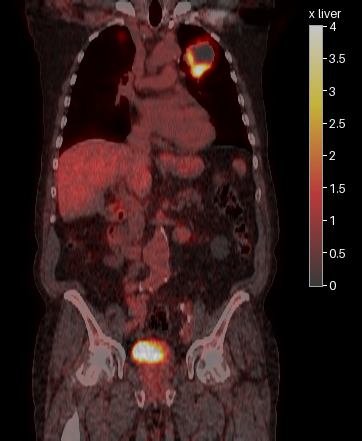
[18F]FDG PET/CT, coronal view; fused image.
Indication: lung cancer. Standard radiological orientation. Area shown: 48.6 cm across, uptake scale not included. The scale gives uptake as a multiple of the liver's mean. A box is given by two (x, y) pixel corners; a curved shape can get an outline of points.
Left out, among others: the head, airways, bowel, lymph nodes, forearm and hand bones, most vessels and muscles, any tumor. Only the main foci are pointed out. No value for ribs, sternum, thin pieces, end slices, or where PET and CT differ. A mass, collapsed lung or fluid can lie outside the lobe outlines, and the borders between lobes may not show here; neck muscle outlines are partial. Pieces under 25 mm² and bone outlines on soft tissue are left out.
The plane lies in the middle of the trunk.
| Structure | Location | Uptake |
|---|---|---|
| urinary bladder | (131, 341)-(173, 365) | peak above 4 times the liver's mean, the top of the scale |
| left kidney | (212, 238)-(224, 252) | - |
| liver | (58, 138)-(151, 221) | mean uptake on this slice 1.0 times the whole liver's mean |
| left lower lobe | (214, 109)-(251, 152) | mean uptake 0.1 times the liver's |
| right lower lobe | (60, 122)-(129, 152) | mean uptake 0.3 times the liver's |
| right middle lobe | (64, 91)-(129, 130) | mean uptake 0.2 times the liver's |
| left upper lobe | (179, 41)-(238, 121) and (178, 25)-(205, 52) | mean uptake 0.2 times the liver's |
| right upper lobe | (72, 28)-(135, 96) | mean uptake 0.2 times the liver's |
| pancreas | (124, 210)-(143, 243) and (179, 188)-(200, 205) | mean uptake 0.5 times the liver's |
| spleen | (233, 163)-(244, 174) | - |
| stomach | (165, 156)-(204, 180) | mean uptake 0.8 times the liver's |
| left thyroid lobe | (161, 0)-(169, 24) | - |
| right thyroid lobe | (140, 0)-(147, 21) | - |
| myocardium | outline (188, 106) (201, 106) (202, 109) (206, 109) (215, 131) (214, 140) (204, 146) (203, 149) (196, 149) (195, 152) (183, 152) (182, 149) (177, 149) (173, 143) (175, 141) (176, 144) (196, 144) (207, 133) (200, 115) (194, 115) (193, 112) (185, 112) | mean uptake 0.5 times the liver's |
| left atrium | (139, 97)-(183, 140) | mean uptake 0.7 times the liver's |
| right atrium | (133, 125)-(149, 140) | mean uptake 0.7 times the liver's |
| left ventricle | (173, 113)-(206, 143) | mean uptake 0.7 times the liver's |
| aorta | (144, 222)-(168, 284) and (149, 41)-(178, 65) | mean uptake 0.7 times the liver's |
| left iliac artery | (180, 303)-(190, 334) | - |
| left common iliac artery | (149, 285)-(157, 293) | - |
| right common iliac artery | (125, 281)-(151, 293) | - |
| right iliac artery | (126, 319)-(136, 327) | - |
| left iliac vein | (182, 332)-(189, 343) | - |
| right iliac vein | (124, 325)-(129, 337) | - |
| inferior vena cava | (127, 128)-(150, 155) | mean uptake 0.7 times the liver's |
| portal and splenic vein | (118, 185)-(143, 212) and (177, 200)-(184, 209) | mean uptake 0.7 times the liver's |
| pulmonary artery | (136, 69)-(175, 90) | mean uptake 0.8 times the liver's |
| left gluteus medius | (241, 310)-(259, 356) | mean uptake 0.2 times the liver's |
| right gluteus medius | (51, 313)-(71, 362) | mean uptake 0.2 times the liver's |
| left gluteus minimus | (229, 310)-(243, 359) | mean uptake 0.2 times the liver's |
| right gluteus minimus | (69, 303)-(83, 352) | mean uptake 0.2 times the liver's |
| left iliopsoas | (190, 300)-(228, 340) and (221, 388)-(231, 402) | mean uptake 0.2 times the liver's |
| right iliopsoas | (89, 307)-(123, 340) and (82, 391)-(89, 402) | mean uptake 0.2 times the liver's |
| left ilium and acetabulum | outline (234, 294) (247, 294) (247, 299) (243, 299) (239, 306) (235, 307) (228, 319) (222, 341) (222, 352) (219, 353) (219, 356) (208, 356) (207, 359) (201, 359) (200, 362) (196, 359) (192, 366) (192, 377) (189, 377) (186, 365) (188, 350) (195, 341) (203, 341) (204, 338) (210, 337) | mean uptake 0.4 times the liver's |
| left inferior pubic (ischiopubic) ramus | (166, 388)-(174, 406) | - |
| right ilium and acetabulum | outline (66, 291) (76, 291) (79, 294) (88, 312) (91, 313) (98, 325) (101, 334) (105, 338) (110, 338) (111, 341) (116, 341) (124, 350) (124, 365) (121, 377) (119, 377) (116, 362) (111, 362) (110, 359) (102, 359) (101, 356) (93, 356) (92, 350) (89, 349) (90, 341) (84, 316) (81, 315) (74, 302) (71, 302) (70, 299) (65, 299) (64, 294) | mean uptake 0.4 times the liver's |
| right inferior pubic (ischiopubic) ramus | (135, 391)-(144, 406) | - |
| left clavicle | (174, 3)-(189, 15) | - |
| right clavicle | (116, 0)-(134, 15) | - |
| left femur | (196, 353)-(229, 384) | mean uptake 0.2 times the liver's |
| right femur | (73, 350)-(114, 387) and (62, 410)-(79, 440) | mean uptake 0.3 times the liver's |
| right ribs | (109, 19)-(123, 24) and (89, 31)-(97, 40) and (78, 53)-(83, 62) and (71, 75)-(75, 83) and (64, 97)-(69, 105) and (61, 116)-(66, 127) and (56, 138)-(61, 146) and (53, 160)-(57, 168) and (51, 188)-(55, 196) and (51, 216)-(53, 221) | - |
| left ribs | (185, 19)-(197, 24) and (211, 34)-(218, 40) and (225, 53)-(230, 62) and (231, 72)-(236, 80) and (238, 97)-(243, 105) and (242, 116)-(248, 124) and (248, 134)-(254, 143) and (253, 156)-(257, 168) and (256, 191)-(260, 199) | - |
On PET there is increased uptake at (132, 341)-(164, 362), in or next to the urinary bladder (peak above 4 times the liver's mean, the top of the scale).
A focus of increased uptake lies in the chest, left of the midline, next to the left upper lobe, at (186, 47)-(211, 77); peak above 4 times the liver's mean, the top of the scale. A focus of increased uptake lies in the chest, left of the midline, next to the left upper lobe, at (196, 38)-(202, 43); peak uptake 1.8 times the liver's mean. A focus of increased uptake lies in the chest, left of the midline, next to the left upper lobe and a left rib, at (204, 38)-(209, 40); peak uptake 1.4 times the liver's mean.